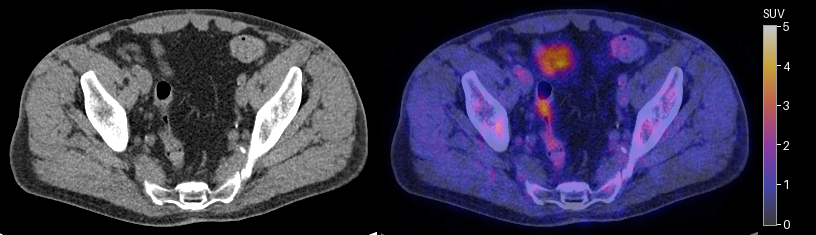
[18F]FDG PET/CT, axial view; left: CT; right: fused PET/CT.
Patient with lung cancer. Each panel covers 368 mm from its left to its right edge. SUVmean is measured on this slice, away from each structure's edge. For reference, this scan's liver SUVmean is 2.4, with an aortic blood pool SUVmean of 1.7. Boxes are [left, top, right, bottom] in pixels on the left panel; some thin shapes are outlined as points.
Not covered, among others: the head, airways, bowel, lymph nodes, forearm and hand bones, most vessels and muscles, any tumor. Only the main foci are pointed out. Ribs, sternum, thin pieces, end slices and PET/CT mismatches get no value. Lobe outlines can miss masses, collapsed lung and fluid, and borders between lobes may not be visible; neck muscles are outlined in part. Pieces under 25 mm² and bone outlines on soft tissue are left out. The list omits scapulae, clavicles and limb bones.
Pelvic level.
Left iliac artery at [236, 73, 246, 83]. Right iliac artery: [132, 65, 142, 73]. Left iliac vein: [235, 84, 246, 106]. Right iliac vein: [138, 70, 151, 92]. Left gluteus maximus outline 335,142 343,142 348,148 345,161 336,170 278,190 255,203 246,206 238,203 244,191 273,168 299,158 313,148: SUVmean 0.7. Right gluteus maximus [33, 138, 151, 212]: SUVmean 0.9. Left gluteus medius outline 327,65 334,65 340,71 351,99 348,132 343,137 313,144 273,160 278,150 323,106 324,68: SUVmean 0.9. Right gluteus medius, [27, 78, 78, 146], SUVmean 1.1. Left gluteus minimus outline 313,64 323,67 319,100 303,123 294,132 286,133 286,128 306,100 307,71: SUVmean 0.8. Right gluteus minimus outline 59,70 71,74 78,106 94,127 97,138 79,129 67,112 56,86: SUVmean 0.8. Left iliopsoas [244, 44, 305, 104]: SUVmean 0.7. Right iliopsoas [70, 50, 135, 104]: SUVmean 0.9. Left hip bone, outline 292,67 299,68 302,74 296,113 274,144 254,159 248,177 243,177 241,171 249,160 256,114 280,89, SUVmean 1.4. The right hip bone is at [81, 71, 126, 150], SUVmean 1.4. The sacrum is at [146, 173, 240, 209], SUVmean 0.9.